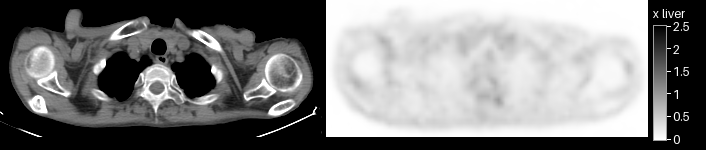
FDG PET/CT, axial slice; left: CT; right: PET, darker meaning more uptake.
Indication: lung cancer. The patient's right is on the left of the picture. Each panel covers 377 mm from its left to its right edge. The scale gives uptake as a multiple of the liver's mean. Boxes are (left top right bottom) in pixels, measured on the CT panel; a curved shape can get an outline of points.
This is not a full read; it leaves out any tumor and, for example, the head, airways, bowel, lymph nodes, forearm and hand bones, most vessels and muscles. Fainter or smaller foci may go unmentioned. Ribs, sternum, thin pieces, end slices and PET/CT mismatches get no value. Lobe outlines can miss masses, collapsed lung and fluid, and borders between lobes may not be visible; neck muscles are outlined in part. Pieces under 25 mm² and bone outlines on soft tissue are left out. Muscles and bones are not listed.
Lower neck and top of the chest.
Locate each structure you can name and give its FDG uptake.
The left upper lobe is at (172 54 214 97), mean uptake 0.2 times the liver's. Right upper lobe, (99 53 149 99), mean uptake 0.2 times the liver's. Left thyroid lobe at (159 33 175 49). Right thyroid lobe at (141 32 159 47).